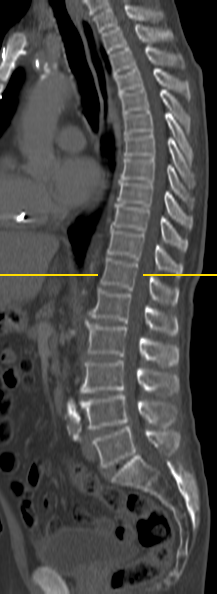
The yellow line on this side view shows where the following axial slice lies.
The line crosses the T12 vertebral body.
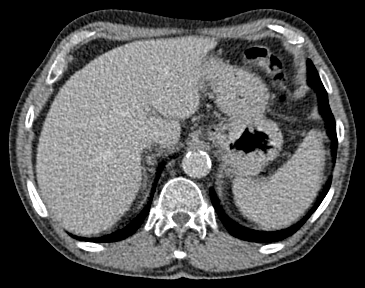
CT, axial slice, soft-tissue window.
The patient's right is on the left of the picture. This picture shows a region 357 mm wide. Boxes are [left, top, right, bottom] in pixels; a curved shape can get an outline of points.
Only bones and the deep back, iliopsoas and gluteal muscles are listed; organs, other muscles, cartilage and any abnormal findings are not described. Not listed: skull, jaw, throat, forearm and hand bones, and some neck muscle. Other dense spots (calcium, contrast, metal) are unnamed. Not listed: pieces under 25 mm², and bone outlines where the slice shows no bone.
Part of T11 at [174, 251, 184, 257]. T12: [154, 177, 206, 237]. The left rib 8 is at [319, 69, 330, 91]. The left rib 9 is at [336, 120, 343, 140]. Left rib 10: [313, 187, 334, 219]. Left rib 11: [261, 243, 283, 253]. Left rib 12 at [205, 207, 217, 226]. Right rib 8: [48, 61, 60, 80]. Right rib 9 at [25, 106, 33, 126]. The right rib 10 is at [27, 180, 46, 216]. The right rib 11 is at [76, 241, 101, 250]. The right rib 12 is at [145, 209, 157, 229]. Left paraspinal muscles: [187, 235, 253, 266]. Right paraspinal muscles at [110, 235, 173, 265].